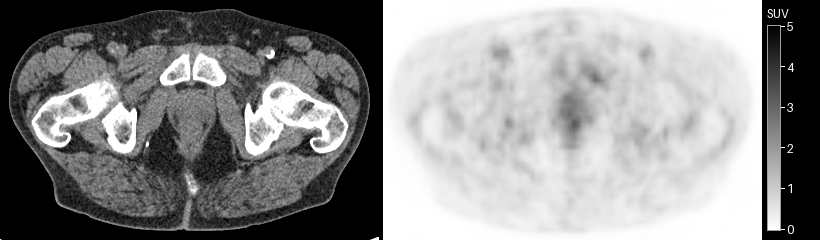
FDG PET/CT, transverse slice; CT on the left, PET in inverted gray scale on the right.
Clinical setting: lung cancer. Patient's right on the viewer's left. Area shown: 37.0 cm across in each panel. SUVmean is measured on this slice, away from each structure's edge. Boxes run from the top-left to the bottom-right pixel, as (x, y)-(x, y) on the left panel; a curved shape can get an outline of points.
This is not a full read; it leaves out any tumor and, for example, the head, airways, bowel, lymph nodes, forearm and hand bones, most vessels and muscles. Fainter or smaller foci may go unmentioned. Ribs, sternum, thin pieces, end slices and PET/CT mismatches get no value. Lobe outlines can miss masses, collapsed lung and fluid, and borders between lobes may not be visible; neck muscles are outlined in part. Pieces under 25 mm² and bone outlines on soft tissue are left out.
Pelvis.
[{"structure": "left femoral artery", "location": "(265, 47)-(275, 57)"}, {"structure": "right femoral artery", "location": "(108, 42)-(118, 52)"}, {"structure": "left femoral vein", "location": "(259, 50)-(264, 57)"}, {"structure": "right femoral vein", "location": "(119, 46)-(125, 54)"}, {"structure": "left gluteus maximus", "location": "(212, 156)-(324, 215)", "uptake": "SUVmean 0.6"}, {"structure": "right gluteus maximus", "location": "(57, 153)-(167, 214)", "uptake": "SUVmean 0.6"}, {"structure": "left iliopsoas", "location": "(277, 58)-(319, 92)", "uptake": "SUVmean 0.7"}, {"structure": "right iliopsoas", "location": "(65, 52)-(105, 80)", "uptake": "SUVmean 0.7"}, {"structure": "left acetabulum and ischium", "location": "(245, 104)-(282, 154)", "uptake": "SUVmean 1.1"}, {"structure": "left pubic bone", "location": "(192, 52)-(225, 86)", "uptake": "SUVmean 1.9"}, {"structure": "right ischium", "location": "(103, 107)-(136, 152)", "uptake": "SUVmean 1.2"}, {"structure": "right pubic bone", "location": "(160, 53)-(188, 85)", "uptake": "SUVmean 1.5"}, {"structure": "coccyx or lowest sacrum", "location": "(188, 178)-(198, 192)"}, {"structure": "left femur", "location": "(262, 80)-(347, 152)", "uptake": "SUVmean 0.7"}, {"structure": "right femur", "location": "(32, 79)-(117, 146)", "uptake": "SUVmean 0.7"}]